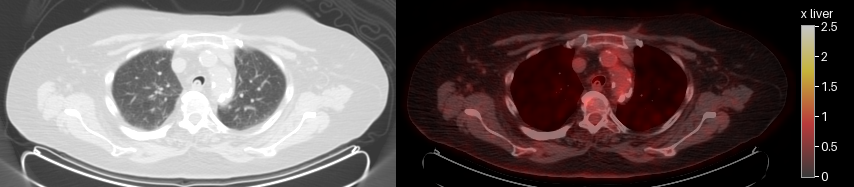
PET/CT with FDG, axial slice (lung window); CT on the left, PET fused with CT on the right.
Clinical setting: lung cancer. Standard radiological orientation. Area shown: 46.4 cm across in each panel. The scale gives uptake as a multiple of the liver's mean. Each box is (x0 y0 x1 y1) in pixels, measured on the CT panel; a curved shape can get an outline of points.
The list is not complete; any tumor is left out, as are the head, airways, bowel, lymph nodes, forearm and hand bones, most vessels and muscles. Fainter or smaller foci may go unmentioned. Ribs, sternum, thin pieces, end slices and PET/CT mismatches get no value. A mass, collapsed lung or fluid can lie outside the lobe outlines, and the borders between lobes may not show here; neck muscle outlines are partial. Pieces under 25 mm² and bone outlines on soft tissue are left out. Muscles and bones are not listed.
Chest.
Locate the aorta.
At (212 68 230 94).
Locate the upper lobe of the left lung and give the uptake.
At (217 48 285 130); about 0.3 x liver.
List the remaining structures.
Upper lobe of the right lung: (112 48 181 128); about 0.3 x liver